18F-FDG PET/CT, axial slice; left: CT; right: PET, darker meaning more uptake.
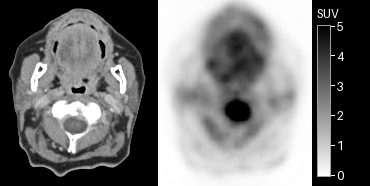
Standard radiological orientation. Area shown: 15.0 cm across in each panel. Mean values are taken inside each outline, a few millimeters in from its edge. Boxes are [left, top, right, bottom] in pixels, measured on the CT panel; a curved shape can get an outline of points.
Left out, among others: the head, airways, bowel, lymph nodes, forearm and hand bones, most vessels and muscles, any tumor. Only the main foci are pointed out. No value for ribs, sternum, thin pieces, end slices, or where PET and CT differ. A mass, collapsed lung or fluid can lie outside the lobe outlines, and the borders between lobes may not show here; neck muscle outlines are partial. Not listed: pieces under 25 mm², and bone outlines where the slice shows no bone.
Level of the upper cervical spine.
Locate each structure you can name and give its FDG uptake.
Cervical vertebrae (parts of two levels): [52, 101, 65, 116] and [63, 101, 93, 122] and [88, 103, 99, 117] and [68, 134, 81, 151]; no mean, as the focus overlaps it
There is a focus of increased uptake at the edge of the spine (peak above SUV 5, the top of the scale), at [66, 92, 92, 123]. Focal uptake at the level of the upper neck, over 4 cm in front of the spine, near the midline, at [59, 31, 104, 83]: peak SUV 4.6 in this picture. Focal uptake at the level of the upper neck, right of the midline, in front of the spine, at [51, 59, 61, 69]: peak SUV 4.2 in this picture.